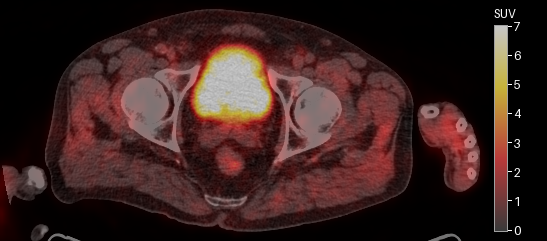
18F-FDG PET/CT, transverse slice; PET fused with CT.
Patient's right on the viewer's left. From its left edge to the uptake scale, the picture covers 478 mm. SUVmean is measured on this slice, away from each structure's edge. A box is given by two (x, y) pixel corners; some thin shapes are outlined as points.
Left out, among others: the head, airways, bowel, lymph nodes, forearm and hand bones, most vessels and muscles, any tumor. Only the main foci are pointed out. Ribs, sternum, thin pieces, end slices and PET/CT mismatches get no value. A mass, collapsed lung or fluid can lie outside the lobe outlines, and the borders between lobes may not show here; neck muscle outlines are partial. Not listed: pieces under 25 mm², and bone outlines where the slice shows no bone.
The slice passes through the pelvis.
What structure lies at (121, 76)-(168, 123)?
Right femur, SUVmean 0.5.
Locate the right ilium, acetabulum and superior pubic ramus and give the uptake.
At (134, 64)-(200, 151); SUVmean 0.6.
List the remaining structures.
Right gluteus medius: (69, 89)-(108, 150); SUVmean 1.3
Left iliopsoas: (314, 60)-(351, 83); SUVmean 1.1
Left femur: (294, 86)-(341, 133); SUVmean 0.5
Left gluteus minimus: outline (361, 100) (367, 100) (368, 103) (364, 120) (350, 136) (344, 140) (338, 140) (349, 127) (360, 107)
Left femoral artery: (304, 52)-(314, 62)
Right iliopsoas: (118, 47)-(154, 70); SUVmean 0.7
Coccyx or lowest sacrum: (208, 195)-(243, 205)
Right gluteus minimus: (97, 104)-(130, 137); SUVmean 1.1
Left gluteus maximus: (246, 160)-(390, 216); SUVmean 1.1
Left gluteus medius: (346, 137)-(379, 162); SUVmean 1.0
Right gluteus maximus: (66, 149)-(202, 213); SUVmean 0.7
Left hip bone around the acetabulum: (268, 68)-(328, 162); SUVmean 0.8
Urinary bladder: (191, 44)-(272, 120); peak above SUV 7, the top of the scale
Right femoral artery: (155, 44)-(165, 53)
Left femoral vein: (292, 55)-(303, 68)
Right femoral vein: (166, 47)-(176, 59)